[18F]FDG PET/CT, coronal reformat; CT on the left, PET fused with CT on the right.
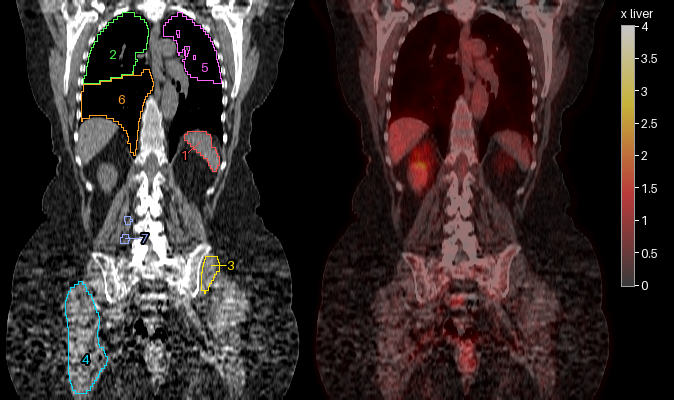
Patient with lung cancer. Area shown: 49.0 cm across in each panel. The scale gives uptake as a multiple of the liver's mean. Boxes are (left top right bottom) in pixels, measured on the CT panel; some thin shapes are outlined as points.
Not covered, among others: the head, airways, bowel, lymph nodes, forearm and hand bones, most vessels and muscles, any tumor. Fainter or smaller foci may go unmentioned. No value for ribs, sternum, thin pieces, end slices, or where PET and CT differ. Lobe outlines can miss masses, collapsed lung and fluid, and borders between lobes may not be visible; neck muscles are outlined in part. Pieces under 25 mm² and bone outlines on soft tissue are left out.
The plane lies in the back part of the trunk.
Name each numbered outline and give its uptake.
1: spleen, mean uptake 0.6 times the liver's
2: right upper lobe, mean uptake 0.3 times the liver's
3: left gluteus medius, mean uptake 0.2 times the liver's
4: right gluteus maximus, mean uptake 0.3 times the liver's
5: left upper lobe, mean uptake 0.2 times the liver's
6: right lower lobe, mean uptake 0.4 times the liver's
7: right deep back muscles
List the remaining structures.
Right kidney: (97 162 117 193)
Liver: (79 119 118 161); mean uptake on this slice 1.0 times the whole liver's mean
Left lower lobe: (168 78 222 158); mean uptake 0.3 times the liver's
Aorta: (161 81 177 121) and (158 41 175 55); mean uptake 0.8 times the liver's
Pulmonary artery: (168 59 188 86)
Left deep back muscles: (162 200 181 240)
Left gluteus maximus: (207 275 246 386); mean uptake 0.3 times the liver's
Right gluteus medius: (84 259 103 296); mean uptake 0.3 times the liver's
Left ilium: (180 244 211 296); mean uptake 0.6 times the liver's
Right ilium: (92 253 123 302); mean uptake 0.5 times the liver's
Sacrum: (116 256 186 293); mean uptake 0.6 times the liver's
Left clavicle: (207 0 219 8)
Right clavicle: (92 0 103 11)
Left humerus: (228 0 251 18); mean uptake 0.2 times the liver's
Right humerus: (61 0 80 21); mean uptake 0.3 times the liver's
Left scapula: outline 217,3 220,3 221,6 228,6 230,15 234,19 242,19 241,74 235,96 232,96 235,80 234,47 230,31 225,22 220,21 219,18 213,18 212,9; mean uptake 0.3 times the liver's
Right scapula: outline 81,9 83,12 95,9 97,18 92,24 86,24 82,28 69,53 69,71 65,93 64,75 68,55 67,22 75,22 76,19 79,19; mean uptake 0.4 times the liver's
Vertebrae (parts of 12 levels): (143 0 161 5) and (147 3 163 18) and (149 100 152 102) and (143 103 159 118) and (142 116 162 133) and (141 134 163 152) and (140 153 148 165) and (156 153 164 165) and (134 172 147 196) and (154 172 164 186) and (137 184 162 215) and (152 191 155 196) and (157 203 161 215) and (135 206 139 215) and (138 212 158 233) and (158 222 163 230) and (133 225 137 230) and (137 228 162 246) and (154 237 169 252) and (132 241 146 255); mean uptake 0.6 times the liver's
Right ribs: (139 6 145 11) and (114 9 126 15) and (98 22 104 30) and (89 37 93 46) and (83 53 87 58) and (81 66 84 71) and (78 78 82 86) and (77 94 80 102) and (77 109 80 118) and (74 131 77 140) and (76 156 80 165) and (136 156 140 165) and (86 181 91 190)
Left ribs: (164 3 176 8) and (180 6 194 18) and (203 25 208 30) and (214 41 218 46) and (217 53 222 61) and (221 69 224 74) and (222 81 226 86) and (223 97 227 105) and (221 112 224 121) and (223 134 226 143) and (164 156 166 161) and (221 162 225 168) and (208 187 213 193)
Increased uptake in or close to the right kidney lies at (109 162 114 168); peak uptake 2.1 times the liver's mean.